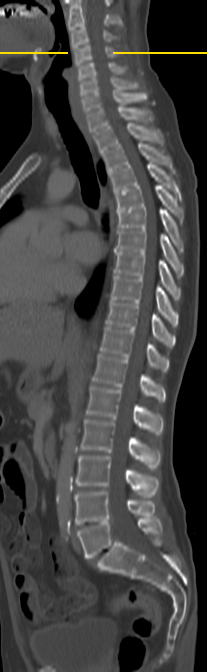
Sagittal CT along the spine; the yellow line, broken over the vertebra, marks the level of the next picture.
The line runs through the body of C4.
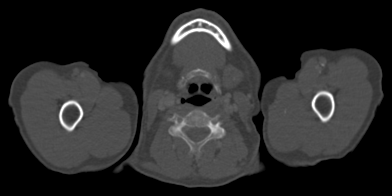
CT, axial slice, bone window.
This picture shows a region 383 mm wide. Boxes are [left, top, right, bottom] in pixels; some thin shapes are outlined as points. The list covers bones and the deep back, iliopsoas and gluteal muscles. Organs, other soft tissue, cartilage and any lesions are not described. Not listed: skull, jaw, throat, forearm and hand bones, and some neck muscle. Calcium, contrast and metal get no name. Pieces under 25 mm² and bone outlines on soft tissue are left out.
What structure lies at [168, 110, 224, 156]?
C4 vertebra.
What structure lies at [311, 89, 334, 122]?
Left humerus.
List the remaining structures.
Right humerus: [59, 99, 83, 131]